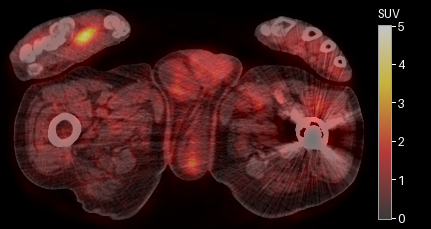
PET/CT with FDG, axial slice; PET fused with CT.
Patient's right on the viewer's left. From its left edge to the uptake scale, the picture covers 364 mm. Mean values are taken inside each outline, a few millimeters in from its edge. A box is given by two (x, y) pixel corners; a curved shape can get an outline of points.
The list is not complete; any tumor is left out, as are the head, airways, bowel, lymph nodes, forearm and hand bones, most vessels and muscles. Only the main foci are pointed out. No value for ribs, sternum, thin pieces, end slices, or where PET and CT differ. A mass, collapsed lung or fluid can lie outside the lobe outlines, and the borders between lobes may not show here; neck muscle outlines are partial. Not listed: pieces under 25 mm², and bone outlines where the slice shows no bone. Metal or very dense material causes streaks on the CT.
Level of the upper thighs, below the pelvic bones.
Anatomy and uptake:
- Right gluteus maximus: (83, 169)-(114, 192)
- Left femur: (296, 117)-(328, 151); SUVmean 0.7
- Right femur: (48, 112)-(80, 147); SUVmean 0.9